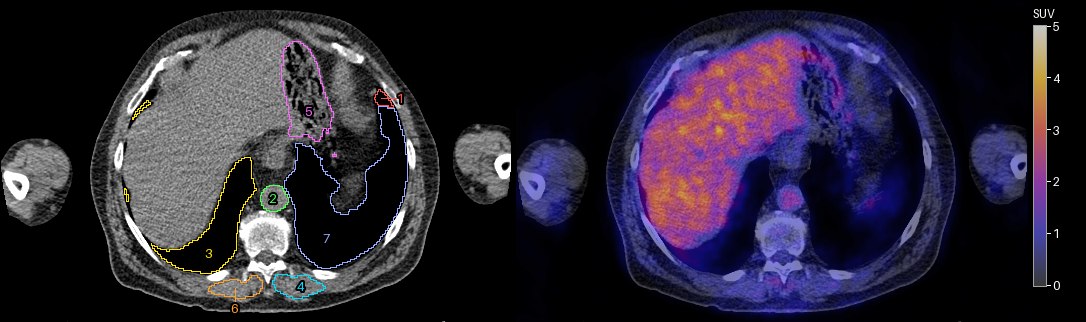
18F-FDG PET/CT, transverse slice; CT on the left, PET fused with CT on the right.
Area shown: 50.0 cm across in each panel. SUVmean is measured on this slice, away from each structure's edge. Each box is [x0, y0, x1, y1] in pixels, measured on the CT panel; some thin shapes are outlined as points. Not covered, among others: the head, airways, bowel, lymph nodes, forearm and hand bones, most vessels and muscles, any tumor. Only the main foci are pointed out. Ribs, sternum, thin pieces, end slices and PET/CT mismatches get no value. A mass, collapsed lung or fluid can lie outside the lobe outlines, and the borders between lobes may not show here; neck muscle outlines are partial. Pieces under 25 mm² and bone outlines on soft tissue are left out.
Lower chest and upper abdomen.
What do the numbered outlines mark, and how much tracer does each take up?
1: left upper lobe
2: aorta, SUVmean about 1.6
3: right lower lobe, SUVmean about 0.5
4: left deep back muscles, SUVmean about 0.9
5: stomach, SUVmean about 1.0
6: right deep back muscles, SUVmean about 1.0
7: left lower lobe, SUVmean about 0.2
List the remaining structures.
Liver: [123, 29, 291, 247]; SUVmean about 2.5
Inferior vena cava: [228, 143, 242, 159]
Left humerus: [495, 154, 511, 178]; SUVmean about 0.6
Right humerus: [4, 171, 28, 199]; SUVmean about 0.9
Vertebrae (parts of two levels): [240, 217, 288, 256] and [248, 251, 254, 258] and outline 252,260 266,266 280,260 288,268 291,268 294,276 291,276 288,268 278,268 271,272 270,278 266,281 259,270 254,270 255,263 and [243, 262, 254, 281]; SUVmean about 0.9
Right ribs: [127, 77, 151, 113] and [115, 143, 122, 170] and [126, 215, 160, 264] and [209, 271, 228, 279]
Left ribs: [383, 85, 399, 108] and [406, 140, 414, 168] and [383, 212, 404, 245] and [312, 269, 334, 278]